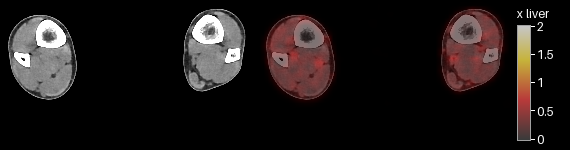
[18F]FDG PET/CT, axial view; left: CT; right: fused PET/CT.
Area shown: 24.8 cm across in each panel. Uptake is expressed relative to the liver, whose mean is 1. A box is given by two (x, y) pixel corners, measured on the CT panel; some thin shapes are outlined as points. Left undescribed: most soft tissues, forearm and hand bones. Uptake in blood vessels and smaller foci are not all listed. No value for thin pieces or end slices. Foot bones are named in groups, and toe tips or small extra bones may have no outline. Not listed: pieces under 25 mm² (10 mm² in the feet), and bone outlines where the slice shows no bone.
The slice passes through the lower legs.
Anatomy and uptake:
- Left fibula: (226, 48)-(240, 62)
- Right fibula: (14, 51)-(30, 67)
- Left tibia: (192, 14)-(224, 44); mean uptake 0.1 times the liver's
- Right tibia: (36, 19)-(65, 49); mean uptake 0.1 times the liver's